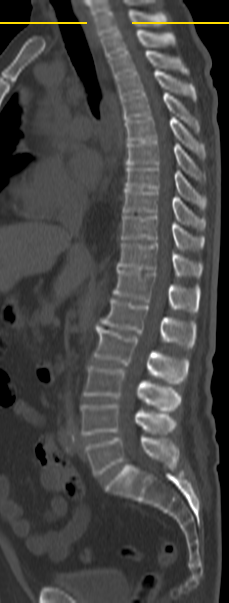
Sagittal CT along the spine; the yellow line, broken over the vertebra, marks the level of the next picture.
The line crosses the T1 vertebral body.
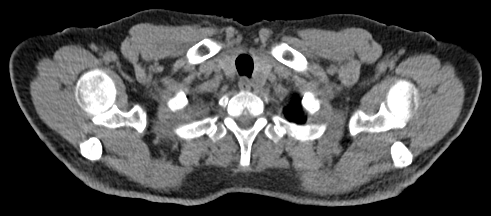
CT, axial slice, soft-tissue window.
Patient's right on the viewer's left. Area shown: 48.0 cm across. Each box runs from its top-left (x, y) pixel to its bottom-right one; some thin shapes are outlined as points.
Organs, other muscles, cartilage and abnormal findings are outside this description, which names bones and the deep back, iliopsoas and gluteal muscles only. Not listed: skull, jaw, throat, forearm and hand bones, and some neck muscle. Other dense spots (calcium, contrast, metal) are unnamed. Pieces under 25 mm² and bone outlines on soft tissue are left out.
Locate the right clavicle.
At (186, 39) to (220, 64).
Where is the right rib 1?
At (169, 94) to (186, 110) and (219, 98) to (226, 105).
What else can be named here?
Right scapula: (90, 104) to (146, 131) and (80, 137) to (101, 159)
Left rib 1: (302, 94) to (318, 113)
Right humerus: (75, 69) to (116, 116)
Left humerus: (384, 80) to (418, 121)
T1: (227, 92) to (263, 114) and outline (256, 121) (265, 125) (252, 140) (249, 162) (242, 165) (241, 144) (226, 123) (235, 123) (242, 131) (248, 131)
Left clavicle: (271, 44) to (308, 72)
Part of T2: (210, 123) to (225, 140) and (266, 124) to (280, 140) and (224, 118) to (234, 122) and (258, 118) to (266, 122)
Left rib 2: (272, 116) to (325, 139)
Right paraspinal muscles: (212, 135) to (237, 160)
Left paraspinal muscles: (252, 137) to (281, 165)
Left scapula: (349, 102) to (406, 134) and (391, 142) to (412, 166)
Right rib 2: (176, 117) to (217, 137)